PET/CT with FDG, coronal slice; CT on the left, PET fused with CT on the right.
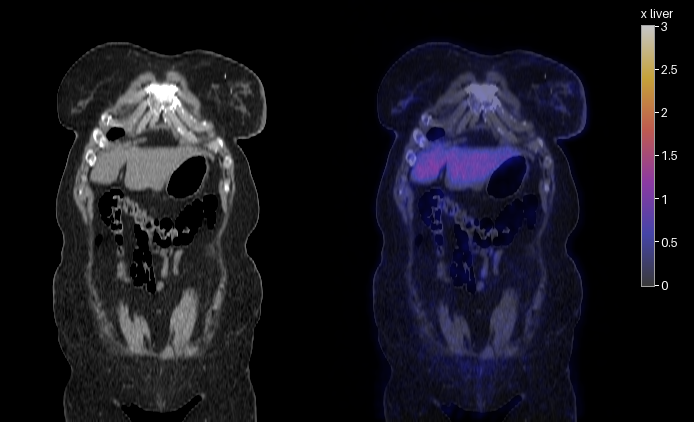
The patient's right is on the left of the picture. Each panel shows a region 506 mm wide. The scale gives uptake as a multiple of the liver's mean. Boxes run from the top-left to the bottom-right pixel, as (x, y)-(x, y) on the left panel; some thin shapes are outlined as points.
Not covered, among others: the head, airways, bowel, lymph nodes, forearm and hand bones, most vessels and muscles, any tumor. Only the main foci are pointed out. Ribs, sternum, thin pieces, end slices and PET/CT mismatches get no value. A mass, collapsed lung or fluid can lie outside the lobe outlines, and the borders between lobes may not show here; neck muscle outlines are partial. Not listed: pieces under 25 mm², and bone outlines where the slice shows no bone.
The plane lies in the front part of the trunk.
On this slice:
Liver: (91, 144)-(197, 190); mean uptake on this slice 0.8 times the whole liver's mean
Right middle lobe: (109, 128)-(122, 137)
Stomach: (153, 156)-(207, 199); mean uptake 0.1 times the liver's
Sternum: (148, 84)-(173, 115)
Right ribs: (102, 116)-(106, 121) and (93, 128)-(98, 140)